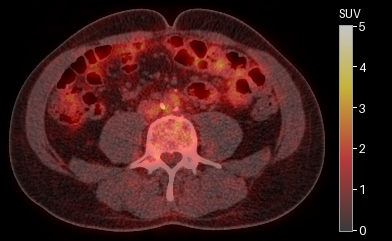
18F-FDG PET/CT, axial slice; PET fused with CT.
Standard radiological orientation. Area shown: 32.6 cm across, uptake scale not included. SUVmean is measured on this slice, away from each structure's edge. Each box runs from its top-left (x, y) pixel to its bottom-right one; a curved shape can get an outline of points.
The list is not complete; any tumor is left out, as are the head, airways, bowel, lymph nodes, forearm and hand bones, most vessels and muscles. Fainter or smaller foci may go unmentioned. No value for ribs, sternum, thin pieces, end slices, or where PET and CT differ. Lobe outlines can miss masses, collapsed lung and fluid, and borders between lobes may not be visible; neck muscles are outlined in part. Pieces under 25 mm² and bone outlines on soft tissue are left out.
Abdomen.
[{"structure": "aorta", "location": "(160, 93) to (178, 109)", "uptake": "SUVmean 1.9"}, {"structure": "inferior vena cava", "location": "(137, 100) to (158, 117)", "uptake": "SUVmean 1.8"}, {"structure": "left deep back muscles", "location": "(177, 169) to (243, 214)", "uptake": "SUVmean 0.6"}, {"structure": "right deep back muscles", "location": "(99, 172) to (166, 216)", "uptake": "SUVmean 0.7"}, {"structure": "left psoas", "location": "(196, 112) to (239, 157)", "uptake": "SUVmean 0.6"}, {"structure": "right psoas", "location": "(102, 112) to (144, 160)", "uptake": "SUVmean 0.6"}, {"structure": "vertebra", "location": "outline (164, 116) (181, 116) (189, 121) (195, 132) (196, 154) (219, 164) (219, 168) (203, 162) (197, 163) (193, 169) (179, 166) (173, 173) (172, 200) (167, 199) (170, 175) (163, 166) (150, 171) (146, 166) (130, 168) (147, 151) (151, 124)", "uptake": "SUVmean 1.9"}]